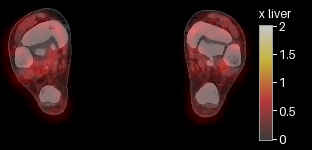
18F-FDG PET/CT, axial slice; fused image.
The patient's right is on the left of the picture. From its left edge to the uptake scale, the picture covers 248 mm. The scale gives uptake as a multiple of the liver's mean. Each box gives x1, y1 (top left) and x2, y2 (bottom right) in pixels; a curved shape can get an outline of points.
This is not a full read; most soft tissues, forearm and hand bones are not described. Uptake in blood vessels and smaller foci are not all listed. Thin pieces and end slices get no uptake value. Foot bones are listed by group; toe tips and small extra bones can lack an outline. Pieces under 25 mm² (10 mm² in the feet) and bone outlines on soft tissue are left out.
The slice passes through the ankles or feet.
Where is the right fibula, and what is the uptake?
At x1=14 y1=45 x2=33 y2=68; mean uptake 0.3 times the liver's.
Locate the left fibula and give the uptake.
At x1=223 y1=43 x2=241 y2=67; mean uptake 0.2 times the liver's.
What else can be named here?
Right tarsal bones: x1=30 y1=39 x2=58 y2=64 and x1=41 y1=85 x2=60 y2=102
Left tarsal bones: x1=197 y1=37 x2=228 y2=67 and x1=196 y1=82 x2=218 y2=104; mean uptake 0.1 times the liver's
Right tibia: x1=21 y1=20 x2=67 y2=47; mean uptake 0.3 times the liver's
Left tibia: x1=188 y1=22 x2=232 y2=47; mean uptake 0.3 times the liver's